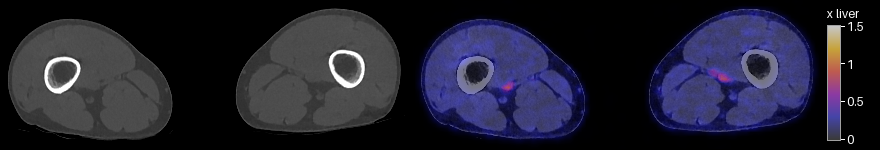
18F-FDG PET/CT, axial slice (bone window); left: CT; right: fused PET/CT.
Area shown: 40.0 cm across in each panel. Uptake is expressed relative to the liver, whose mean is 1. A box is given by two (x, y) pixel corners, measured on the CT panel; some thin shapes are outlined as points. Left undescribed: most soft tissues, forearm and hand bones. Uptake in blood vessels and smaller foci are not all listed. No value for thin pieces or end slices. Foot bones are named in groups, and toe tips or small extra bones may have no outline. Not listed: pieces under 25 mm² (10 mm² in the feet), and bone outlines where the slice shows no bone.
The slice passes through the thighs.
Left femur, (329, 48)-(365, 88), about 0.1 x liver. Right femur (43, 56)-(81, 93): about 0.1 x liver.